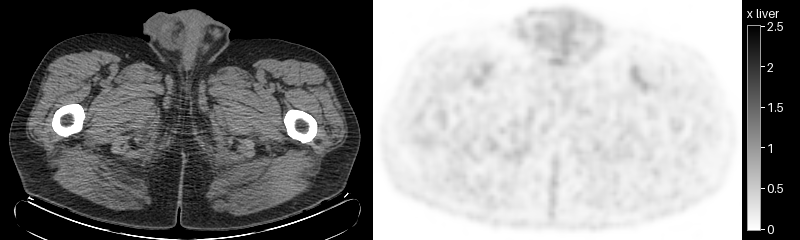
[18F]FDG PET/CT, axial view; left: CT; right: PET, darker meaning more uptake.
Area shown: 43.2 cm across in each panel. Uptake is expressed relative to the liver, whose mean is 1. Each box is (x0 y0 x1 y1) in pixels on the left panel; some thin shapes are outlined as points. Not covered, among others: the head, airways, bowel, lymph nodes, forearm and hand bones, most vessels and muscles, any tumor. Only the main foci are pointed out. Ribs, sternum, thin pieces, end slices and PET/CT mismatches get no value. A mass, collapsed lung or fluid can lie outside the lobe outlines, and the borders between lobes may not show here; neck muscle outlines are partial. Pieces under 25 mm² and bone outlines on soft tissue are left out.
Level of the upper thighs, below the pelvic bones.
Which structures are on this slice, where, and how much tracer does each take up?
[{"structure": "left gluteus maximus", "location": "(211 151 315 212)", "uptake": "mean uptake 0.2 times the liver's"}, {"structure": "right gluteus maximus", "location": "(52 149 146 207)", "uptake": "mean uptake 0.3 times the liver's"}, {"structure": "left femur", "location": "(284 110 317 142)", "uptake": "mean uptake 0.3 times the liver's"}, {"structure": "right femur", "location": "(52 104 84 136)", "uptake": "mean uptake 0.3 times the liver's"}]